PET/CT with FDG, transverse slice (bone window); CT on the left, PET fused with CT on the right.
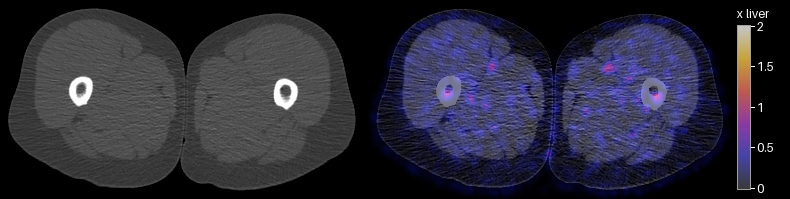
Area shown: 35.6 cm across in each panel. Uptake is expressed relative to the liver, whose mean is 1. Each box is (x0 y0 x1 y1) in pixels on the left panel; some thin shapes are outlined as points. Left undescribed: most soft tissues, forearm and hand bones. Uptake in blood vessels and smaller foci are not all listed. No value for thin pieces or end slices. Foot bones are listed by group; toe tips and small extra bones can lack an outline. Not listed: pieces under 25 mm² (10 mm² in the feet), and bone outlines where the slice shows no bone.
Thigh level.
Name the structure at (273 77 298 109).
Left femur, mean uptake 0.3 times the liver's.
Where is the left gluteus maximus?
At (285 135 298 148).
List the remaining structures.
Right femur: (68 75 93 106); mean uptake 0.3 times the liver's